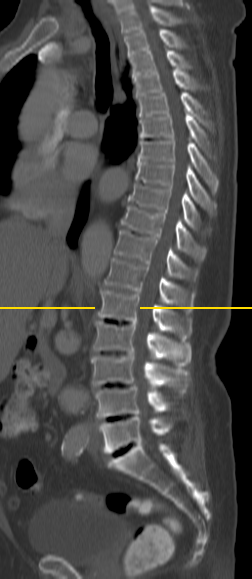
The yellow line on this side view shows where the following axial slice lies.
Level: L1.
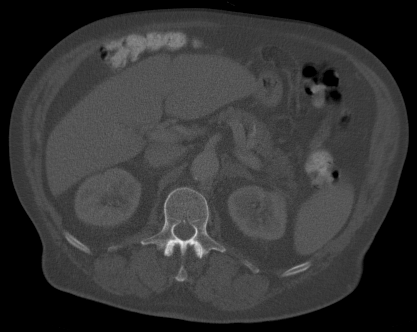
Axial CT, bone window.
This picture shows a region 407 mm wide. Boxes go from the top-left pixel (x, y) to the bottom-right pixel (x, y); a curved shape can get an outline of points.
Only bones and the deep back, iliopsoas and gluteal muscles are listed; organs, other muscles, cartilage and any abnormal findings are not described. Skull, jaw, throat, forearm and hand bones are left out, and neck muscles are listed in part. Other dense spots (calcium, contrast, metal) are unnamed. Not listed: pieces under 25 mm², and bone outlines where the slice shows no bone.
Part of T12 at (174, 266) to (186, 281) and (167, 245) to (173, 254) and (193, 245) to (200, 256). L1 vertebra at (141, 188) to (224, 258). Left deep back muscles at (190, 254) to (261, 307). Right deep back muscles at (99, 248) to (173, 291). Right psoas: (150, 209) to (157, 225). Right ribs at (65, 232) to (90, 253) and (108, 246) to (121, 250). The left ribs are at (244, 260) to (258, 271) and (281, 262) to (309, 276).